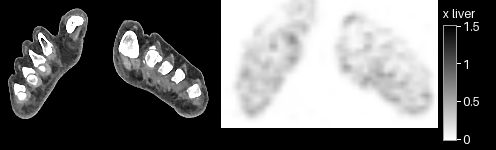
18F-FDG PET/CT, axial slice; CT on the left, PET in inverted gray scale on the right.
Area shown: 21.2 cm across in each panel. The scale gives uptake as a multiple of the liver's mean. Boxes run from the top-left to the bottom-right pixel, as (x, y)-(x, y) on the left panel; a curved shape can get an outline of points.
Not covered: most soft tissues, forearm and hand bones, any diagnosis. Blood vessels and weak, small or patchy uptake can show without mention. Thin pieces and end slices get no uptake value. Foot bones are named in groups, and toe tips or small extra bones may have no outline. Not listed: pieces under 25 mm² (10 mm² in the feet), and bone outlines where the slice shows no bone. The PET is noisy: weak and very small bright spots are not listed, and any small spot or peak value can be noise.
Ankle or foot level.
Left metatarsal bones, (143, 47)-(172, 74) and (120, 50)-(139, 60) and (188, 84)-(199, 97) and (174, 70)-(184, 81), mean uptake 0.2 times the liver's. Right metatarsal and toe bones at (30, 32)-(53, 72) and (67, 15)-(83, 34) and (24, 69)-(38, 85) and (16, 86)-(26, 100). Left toe bones (119, 30)-(139, 51): mean uptake 0.1 times the liver's.